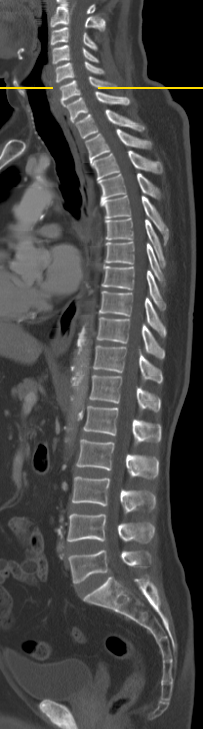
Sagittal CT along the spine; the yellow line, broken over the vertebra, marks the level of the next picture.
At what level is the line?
The line crosses the C6 vertebral body.
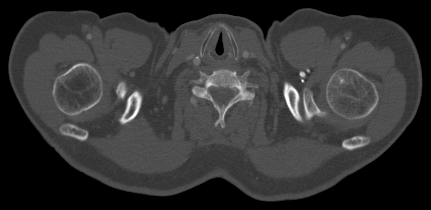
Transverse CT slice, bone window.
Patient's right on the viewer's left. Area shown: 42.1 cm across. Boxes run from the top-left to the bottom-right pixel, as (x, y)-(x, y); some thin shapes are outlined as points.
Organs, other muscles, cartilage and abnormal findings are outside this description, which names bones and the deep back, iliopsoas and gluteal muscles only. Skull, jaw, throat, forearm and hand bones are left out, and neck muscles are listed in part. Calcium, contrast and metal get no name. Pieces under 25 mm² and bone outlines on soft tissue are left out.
On this slice:
- C6 vertebra: outline (221, 69) (236, 75) (249, 71) (246, 82) (257, 85) (246, 88) (254, 92) (251, 104) (249, 99) (241, 99) (226, 109) (223, 127) (215, 125) (219, 112) (213, 103) (193, 93) (204, 91) (204, 83) (190, 82) (200, 79) (201, 72) (209, 75)
- Part of C7: (192, 86)-(198, 90)
- Left clavicle: (284, 82)-(305, 123)
- Right clavicle: (117, 91)-(142, 125)
- Left humerus: (326, 68)-(378, 119)
- Right humerus: (53, 62)-(102, 115)
- Left scapula: (302, 90)-(333, 123) and (342, 135)-(369, 149)
- Right scapula: (60, 123)-(87, 140) and (117, 82)-(128, 108)
- Left deep back muscles (part): (228, 111)-(249, 138)
- Right deep back muscles (part): (187, 111)-(209, 133)